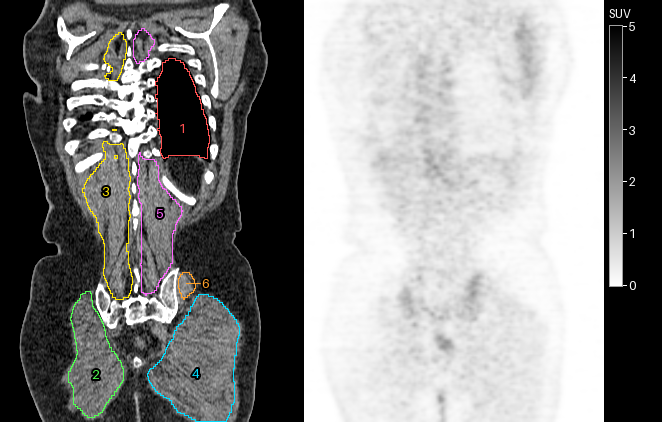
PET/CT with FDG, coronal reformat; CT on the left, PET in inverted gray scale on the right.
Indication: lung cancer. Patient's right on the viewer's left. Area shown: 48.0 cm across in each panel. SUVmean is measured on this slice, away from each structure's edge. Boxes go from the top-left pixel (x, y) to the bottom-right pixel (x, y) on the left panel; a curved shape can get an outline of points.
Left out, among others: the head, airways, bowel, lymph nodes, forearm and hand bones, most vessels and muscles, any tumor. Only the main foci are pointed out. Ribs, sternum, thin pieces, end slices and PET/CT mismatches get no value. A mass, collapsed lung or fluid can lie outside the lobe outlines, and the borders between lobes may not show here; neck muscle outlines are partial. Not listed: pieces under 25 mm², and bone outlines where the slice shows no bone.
The plane lies in the back part of the trunk.
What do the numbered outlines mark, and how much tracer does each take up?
1: lower lobe of the left lung, mean SUV 0.3
2: right gluteus maximus, mean SUV 0.5
3: right paraspinal muscles, mean SUV 0.7
4: left gluteus maximus, mean SUV 0.5
5: left paraspinal muscles, mean SUV 0.6
6: left gluteus medius, mean SUV 0.7
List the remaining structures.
Lower lobe of the right lung: (86, 114) to (90, 119)
Left iliac bone: (159, 268) to (177, 322); mean SUV 1.4
Right iliac bone: (96, 283) to (109, 316); mean SUV 1.3
Sacrum and coccyx: (107, 294) to (164, 327) and (133, 356) to (140, 367) and (134, 285) to (137, 292); mean SUV 0.9
Left scapula: outline (219, 4) (226, 4) (227, 7) (219, 22) (211, 28) (208, 36) (217, 69) (217, 95) (215, 97) (211, 91) (215, 80) (215, 69) (207, 41) (203, 38) (185, 37) (176, 28) (179, 26) (185, 32) (191, 32) (192, 34) (206, 32) (212, 23) (214, 9); mean SUV 0.8
Right scapula: outline (59, 17) (71, 36) (81, 38) (93, 32) (93, 35) (85, 38) (72, 49) (69, 57) (66, 57) (68, 43) (59, 35) (57, 27); mean SUV 0.8
Vertebrae (parts of 13 levels): (127, 30) to (130, 38) and (127, 49) to (130, 55) and (124, 58) to (132, 68) and (121, 62) to (148, 82) and (107, 66) to (109, 72) and (105, 81) to (147, 98) and (106, 98) to (145, 115) and (108, 114) to (148, 134) and (110, 133) to (121, 142) and (127, 133) to (150, 157) and (143, 150) to (150, 158) and (132, 163) to (136, 173) and (132, 184) to (134, 192) and (132, 199) to (138, 215) and (133, 218) to (137, 228) and (134, 268) to (139, 280); mean SUV 1.0
Right ribs: (87, 64) to (97, 68) and (102, 66) to (105, 68) and (72, 79) to (104, 91) and (66, 94) to (106, 110) and (93, 113) to (106, 121) and (63, 118) to (74, 130) and (90, 128) to (108, 138) and (65, 141) to (76, 155) and (76, 154) to (100, 172)
Left ribs: (159, 45) to (193, 53) and (149, 58) to (160, 68) and (188, 60) to (200, 70) and (195, 75) to (204, 85) and (147, 79) to (153, 85) and (145, 94) to (153, 102) and (202, 96) to (209, 108) and (146, 109) to (154, 117) and (209, 116) to (215, 130) and (148, 126) to (155, 136) and (210, 144) to (217, 158) and (152, 148) to (158, 155) and (205, 173) to (212, 183) and outline (164, 176) (173, 188) (185, 197) (192, 197) (194, 202) (188, 203) (181, 200) (175, 192) (166, 187) (163, 181)